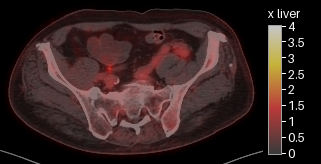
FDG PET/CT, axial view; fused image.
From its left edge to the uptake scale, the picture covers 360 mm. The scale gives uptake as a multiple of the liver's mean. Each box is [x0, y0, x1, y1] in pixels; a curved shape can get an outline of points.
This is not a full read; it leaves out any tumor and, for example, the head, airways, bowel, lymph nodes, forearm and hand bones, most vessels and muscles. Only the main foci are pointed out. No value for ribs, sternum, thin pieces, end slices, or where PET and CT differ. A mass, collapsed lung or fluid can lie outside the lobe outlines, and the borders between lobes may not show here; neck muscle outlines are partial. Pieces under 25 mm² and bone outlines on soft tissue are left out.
Pelvis.
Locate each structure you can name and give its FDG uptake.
| Structure | Location | Uptake |
|---|---|---|
| left iliac artery | outline 164,44 169,46 168,52 164,54 153,66 152,70 149,71 146,68 148,63 159,53 160,48 | - |
| right iliac artery | [97, 73, 104, 79] | - |
| left iliac vein | [135, 67, 152, 81] | mean uptake 0.9 times the liver's |
| right iliac vein | [104, 74, 113, 86] | - |
| left deep back muscles | [141, 123, 160, 141] | mean uptake 0.4 times the liver's |
| right deep back muscles | [113, 127, 133, 144] | mean uptake 0.4 times the liver's |
| left gluteus maximus | [183, 110, 211, 129] | mean uptake 0.2 times the liver's |
| right gluteus maximus | outline 39,106 76,123 87,131 89,138 80,139 50,124 35,112 35,108 | mean uptake 0.1 times the liver's |
| left gluteus medius | [182, 54, 231, 113] | mean uptake 0.2 times the liver's |
| right gluteus medius | outline 28,65 33,67 38,79 46,87 66,95 77,103 83,116 78,118 54,105 29,98 25,76 25,69 | mean uptake 0.2 times the liver's |
| right gluteus minimus | outline 38,54 43,57 49,75 68,92 51,87 40,78 36,65 | mean uptake 0.2 times the liver's |
| left iliopsoas | [157, 39, 207, 82] | mean uptake 0.2 times the liver's |
| right iliopsoas | [54, 51, 99, 88] | mean uptake 0.3 times the liver's |
| left ilium | outline 209,31 224,35 225,41 218,42 215,65 201,73 187,88 180,104 178,127 167,136 160,119 173,98 173,85 186,82 203,67 208,55 207,34 | mean uptake 0.6 times the liver's |
| right ilium | outline 43,43 48,43 63,76 81,90 95,89 92,93 93,104 111,128 111,133 105,138 96,137 89,129 88,119 78,97 50,75 45,54 38,49 37,45 | mean uptake 0.4 times the liver's |
| sacrum | [93, 82, 172, 125] and outline 146,116 148,116 149,121 139,126 138,134 136,134 136,130 133,127 119,125 122,121 130,124 137,124 | mean uptake 0.5 times the liver's |